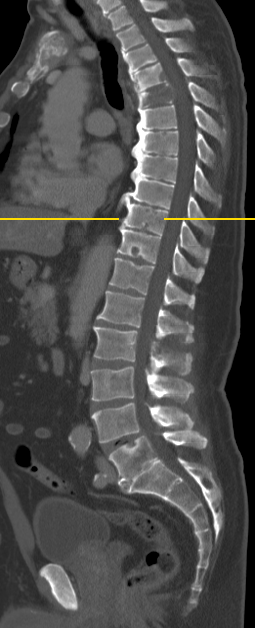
Sagittal CT along the spine; the yellow line, broken over the vertebra, marks the level of the next picture.
Level: T10.
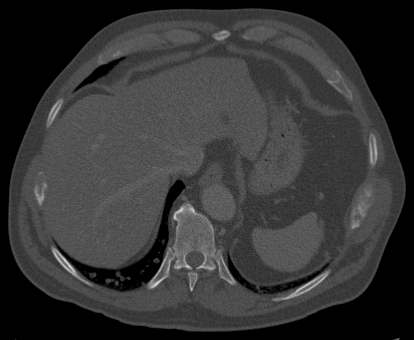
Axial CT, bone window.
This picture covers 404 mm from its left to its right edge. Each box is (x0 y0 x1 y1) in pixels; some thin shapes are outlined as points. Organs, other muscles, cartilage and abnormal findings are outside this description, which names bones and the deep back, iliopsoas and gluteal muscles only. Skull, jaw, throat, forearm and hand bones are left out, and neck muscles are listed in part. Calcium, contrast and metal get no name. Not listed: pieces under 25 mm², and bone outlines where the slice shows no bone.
Labeled structures:
- Part of T9: (187 272 197 290)
- T10 vertebra: (173 209 215 270)
- Left 6th rib: (328 70 351 98)
- Left 7th rib: (369 133 376 165)
- Left 8th rib: (351 196 367 228)
- Left 9th rib: outline 328,270 324,279 307,291 288,299 272,300 280,296 290,295
- Left 10th rib: (215 251 236 285)
- Right 6th rib: (98 55 102 63)
- Right 7th rib: (46 99 62 126)
- Right 8th rib: (34 172 45 205)
- Right 9th rib: (52 247 91 285)
- Right 10th rib: outline 169,249 173,253 173,259 167,276 153,288 147,289 147,284 161,267
- Left deep back muscles: (195 278 251 312)
- Right deep back muscles: (135 278 185 308)